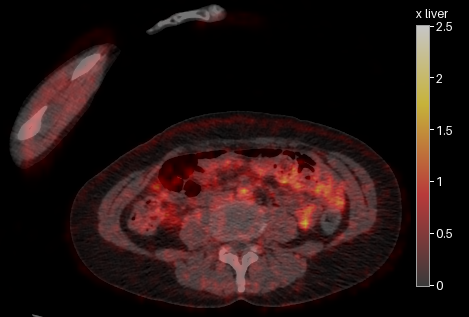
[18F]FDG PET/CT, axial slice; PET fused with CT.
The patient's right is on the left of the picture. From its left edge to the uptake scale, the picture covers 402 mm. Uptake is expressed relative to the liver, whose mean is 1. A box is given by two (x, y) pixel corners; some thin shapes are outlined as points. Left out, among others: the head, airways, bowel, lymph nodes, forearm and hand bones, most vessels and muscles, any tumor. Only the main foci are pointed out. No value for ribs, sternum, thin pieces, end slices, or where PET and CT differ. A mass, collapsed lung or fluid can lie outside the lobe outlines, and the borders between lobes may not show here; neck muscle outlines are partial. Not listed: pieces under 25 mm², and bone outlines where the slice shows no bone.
Abdomen.
Anatomy and uptake:
- Aorta: (237, 182)-(254, 198)
- Left deep back muscles: (248, 253)-(302, 292); mean uptake 0.2 times the liver's
- Right deep back muscles: (177, 259)-(233, 293); mean uptake 0.3 times the liver's
- Left psoas: (268, 206)-(296, 241); mean uptake 0.3 times the liver's
- Right psoas: (180, 208)-(209, 247); mean uptake 0.4 times the liver's
- Vertebrae (parts of two levels): (219, 246)-(225, 259) and (251, 246)-(256, 252) and outline (248, 253) (253, 253) (258, 258) (245, 266) (242, 274) (244, 288) (239, 290) (236, 268) (229, 262) (222, 261) (222, 257) (225, 254) (232, 254) (241, 266) (243, 256)